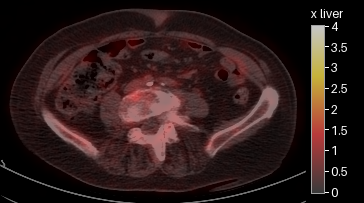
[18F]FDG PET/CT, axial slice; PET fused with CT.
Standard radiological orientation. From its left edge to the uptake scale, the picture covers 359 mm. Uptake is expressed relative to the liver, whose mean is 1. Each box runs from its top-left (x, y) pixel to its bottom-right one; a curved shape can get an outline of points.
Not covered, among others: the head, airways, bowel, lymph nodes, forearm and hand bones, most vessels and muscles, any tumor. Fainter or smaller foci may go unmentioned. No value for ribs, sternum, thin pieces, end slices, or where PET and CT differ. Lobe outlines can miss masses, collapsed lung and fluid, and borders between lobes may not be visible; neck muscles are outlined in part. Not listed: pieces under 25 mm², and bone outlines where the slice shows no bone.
Lower abdomen, at the iliac crests.
The left common iliac artery is at (157, 78) to (174, 85). The right common iliac artery is at (144, 76) to (153, 85). The left deep back muscles are at (166, 142) to (204, 176), mean uptake 0.3 times the liver's. The right deep back muscles are at (99, 144) to (154, 176), mean uptake 0.3 times the liver's. Left gluteus medius at (237, 124) to (261, 141). Left psoas, (180, 92) to (206, 116), mean uptake 0.3 times the liver's. Right psoas (100, 93) to (120, 126): mean uptake 0.4 times the liver's. The left ilium is at outline (266, 88) (273, 89) (277, 95) (276, 106) (270, 116) (237, 134) (211, 155) (207, 151) (211, 138) (244, 119) (258, 103), mean uptake 0.4 times the liver's. Right ilium outline (45, 114) (89, 142) (97, 154) (95, 156) (86, 153) (59, 136) (46, 122): mean uptake 0.6 times the liver's. Vertebrae (parts of two levels), (121, 89) to (186, 125) and (184, 123) to (198, 131) and (164, 124) to (174, 132) and (134, 128) to (174, 159) and (128, 128) to (140, 141), mean uptake 0.8 times the liver's.